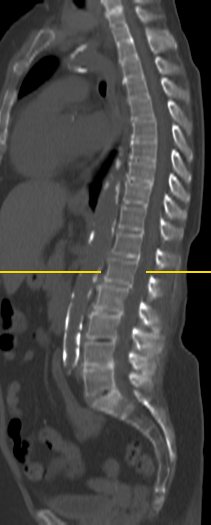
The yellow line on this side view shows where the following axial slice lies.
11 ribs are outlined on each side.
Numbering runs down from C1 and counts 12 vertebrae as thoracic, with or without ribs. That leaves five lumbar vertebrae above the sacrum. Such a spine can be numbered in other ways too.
The line runs through the body of L1.
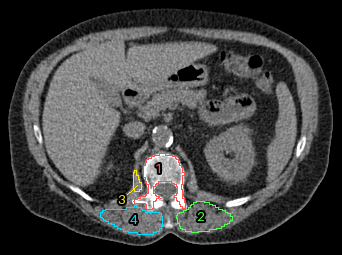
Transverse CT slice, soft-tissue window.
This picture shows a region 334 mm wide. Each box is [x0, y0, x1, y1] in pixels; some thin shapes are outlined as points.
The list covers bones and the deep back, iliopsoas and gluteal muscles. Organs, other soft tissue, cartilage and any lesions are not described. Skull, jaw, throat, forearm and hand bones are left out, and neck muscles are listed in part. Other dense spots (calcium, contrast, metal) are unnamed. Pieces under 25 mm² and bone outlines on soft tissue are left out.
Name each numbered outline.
1: L1 vertebra
2: left deep back muscles
3: right psoas
4: right deep back muscles
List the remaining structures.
Part of T12: [171, 201, 179, 208] and [154, 201, 161, 206]
Left 10th rib: [297, 136, 306, 155]
Left 11th rib: [228, 198, 245, 206]
Right 11th rib: [74, 188, 89, 198]
Left psoas: [190, 173, 195, 186]